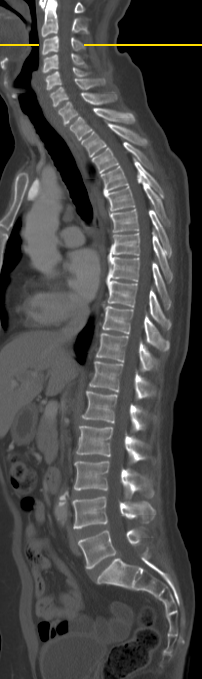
The yellow line on this side view shows where the following axial slice lies.
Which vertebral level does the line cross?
The line runs through the body of C3.
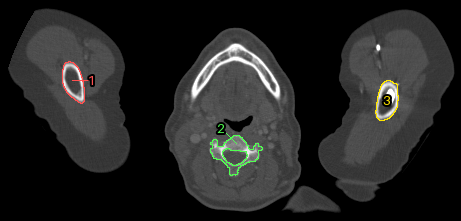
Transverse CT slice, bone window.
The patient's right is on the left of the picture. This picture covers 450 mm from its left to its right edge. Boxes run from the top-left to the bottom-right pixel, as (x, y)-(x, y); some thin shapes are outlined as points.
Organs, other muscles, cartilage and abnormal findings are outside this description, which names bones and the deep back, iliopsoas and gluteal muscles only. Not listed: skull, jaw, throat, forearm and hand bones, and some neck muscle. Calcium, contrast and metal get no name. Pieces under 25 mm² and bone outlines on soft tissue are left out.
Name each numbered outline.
1: right humerus
2: C3 vertebra
3: left humerus